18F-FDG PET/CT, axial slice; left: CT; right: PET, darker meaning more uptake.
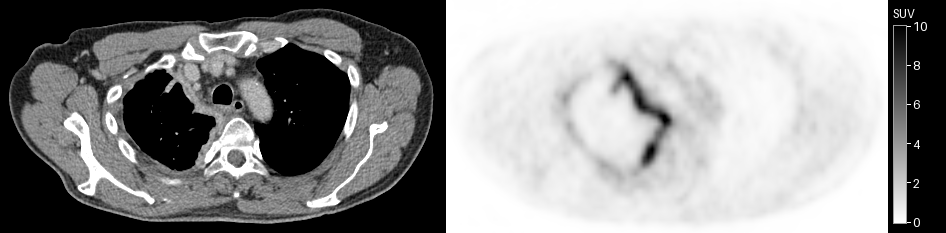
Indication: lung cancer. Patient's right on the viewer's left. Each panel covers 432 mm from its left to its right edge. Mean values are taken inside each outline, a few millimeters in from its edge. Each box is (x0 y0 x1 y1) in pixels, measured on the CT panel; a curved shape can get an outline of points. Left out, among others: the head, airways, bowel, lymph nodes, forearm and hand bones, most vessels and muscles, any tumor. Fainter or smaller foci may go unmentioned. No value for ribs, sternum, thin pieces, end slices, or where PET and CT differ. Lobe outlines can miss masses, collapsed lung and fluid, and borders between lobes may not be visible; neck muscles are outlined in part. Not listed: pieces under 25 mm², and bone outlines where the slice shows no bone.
The slice passes through the chest.
Left lower lobe: (264 154 320 175). The left upper lobe is at (256 45 349 159), SUVmean about 0.4. Right upper lobe, (124 71 199 170), SUVmean about 0.7. The aorta is at (244 82 269 115). The left deep back muscles are at (241 174 272 198), SUVmean about 0.9. The right deep back muscles are at (198 173 232 196), SUVmean about 1.4. The left clavicle is at (246 44 255 53). Right clavicle at (181 42 203 59). Left scapula at outline 384,122 387,126 374,135 369,156 338,191 338,201 321,206 309,205 308,201 328,195 353,173 369,149 370,126. The right scapula is at outline 73,113 79,114 87,124 96,159 119,182 146,193 154,204 104,178 97,182 92,194 79,189 89,174 80,155 79,137 64,125, SUVmean about 1.1. Sternum at (198 32 253 51). Vertebrae (parts of two levels), (218 119 252 145) and (205 146 267 176), SUVmean about 2.0. The right ribs are at (145 56 172 71) and (107 86 120 102) and (107 114 117 133) and (119 140 137 162) and (204 143 218 162). Left ribs at (276 37 287 47) and (325 51 340 64) and (348 66 358 85) and (344 105 355 138) and (253 141 261 158).
An area of increased uptake lies in the chest, right of the midline, next to the right upper lobe and the spine, covering (165 63 230 174); peak over SUV 10, where the scale ends. A focus of increased uptake lies in the chest, right of the midline, next to a right rib and the right upper lobe, at (116 93 123 103); peak SUV 3.9 in this picture. A focus of increased uptake lies in the chest, right of the midline, next to the right upper lobe, at (155 162 161 167); peak SUV 3.4 in this picture.